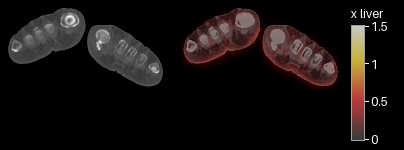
18F-FDG PET/CT, axial view (bone window); left: CT; right: fused PET/CT.
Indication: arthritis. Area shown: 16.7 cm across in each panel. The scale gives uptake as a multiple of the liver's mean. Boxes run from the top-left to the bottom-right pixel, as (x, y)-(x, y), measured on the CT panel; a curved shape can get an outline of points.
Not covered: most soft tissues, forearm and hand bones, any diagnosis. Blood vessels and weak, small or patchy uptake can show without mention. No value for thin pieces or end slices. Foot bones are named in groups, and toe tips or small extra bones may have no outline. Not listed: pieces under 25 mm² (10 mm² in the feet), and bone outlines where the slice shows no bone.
The slice passes through the ankles or feet.
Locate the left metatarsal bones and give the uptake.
At (115, 39)-(146, 65) and (93, 29)-(111, 49) and (149, 62)-(158, 72); mean uptake 0.1 times the liver's.
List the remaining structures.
Right metatarsal and toe bones: (24, 21)-(54, 43) and (61, 12)-(79, 28) and (12, 41)-(20, 51); mean uptake 0.1 times the liver's